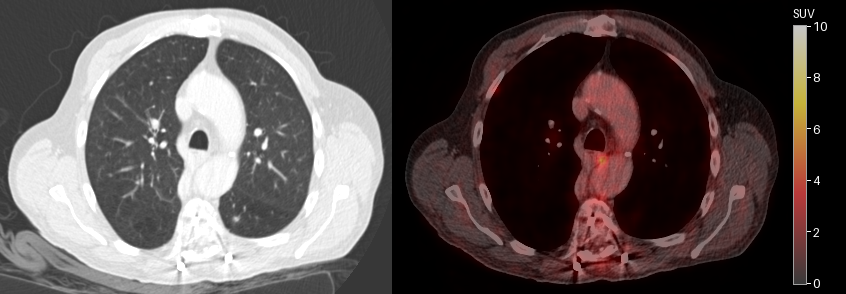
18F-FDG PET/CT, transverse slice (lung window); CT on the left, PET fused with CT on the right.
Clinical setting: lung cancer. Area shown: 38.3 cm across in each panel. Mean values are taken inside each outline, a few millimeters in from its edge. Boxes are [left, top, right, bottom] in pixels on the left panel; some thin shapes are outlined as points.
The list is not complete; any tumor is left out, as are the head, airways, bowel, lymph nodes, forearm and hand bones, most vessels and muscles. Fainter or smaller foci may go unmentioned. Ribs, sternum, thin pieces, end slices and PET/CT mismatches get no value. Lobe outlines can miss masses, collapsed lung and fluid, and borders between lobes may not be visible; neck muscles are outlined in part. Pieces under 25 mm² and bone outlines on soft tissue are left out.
The slice passes through the chest.
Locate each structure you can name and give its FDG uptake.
Structures:
Left lower lobe: [219, 185, 298, 237]; SUVmean 0.5
Right lower lobe: [114, 193, 181, 249]; SUVmean 0.4
Left upper lobe: [215, 39, 313, 211]; SUVmean 0.5
Right upper lobe: [85, 35, 208, 228]; SUVmean 0.4
Aorta: [189, 75, 241, 143] and [194, 156, 238, 197]; SUVmean 1.9
Left scapula: outline 339,185 348,188 347,196 336,202 329,222 297,257 296,251 328,219 332,210 334,190
Right scapula: outline 57,185 63,188 79,221 98,233 105,243 84,230 74,218 69,206 50,194 50,190
Sternum: [187, 15, 219, 35]
Vertebrae (parts of three levels): [186, 199, 194, 207] and [195, 199, 211, 214] and outline 197,203 194,215 197,217 198,212 203,215 206,208 208,213 211,212 212,207 223,232 218,232 212,214 208,223 213,236 220,245 231,240 234,246 225,251 220,249 204,260 185,259 181,255 167,258 167,252 182,244 178,221 188,224 191,220 190,216 182,216 185,205 192,208; SUVmean 1.8
Right ribs: [131, 36, 156, 54] and [89, 72, 107, 98] and [77, 122, 87, 146] and [85, 184, 94, 211] and [115, 241, 138, 254] and [170, 242, 180, 256]
Left ribs: [272, 55, 298, 81] and [312, 113, 321, 135] and [314, 152, 322, 175] and [305, 192, 316, 215] and [256, 233, 287, 246]